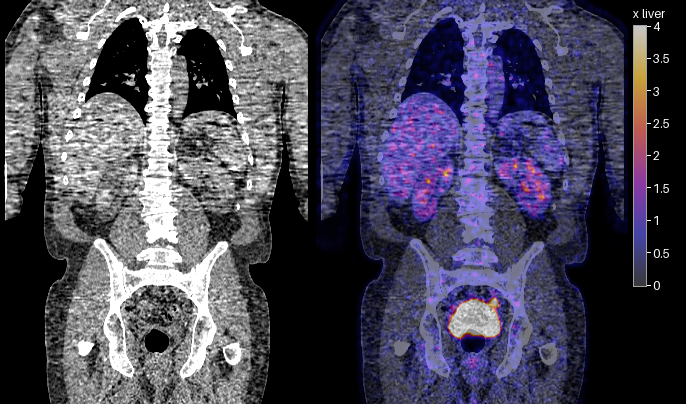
18F-FDG PET/CT, coronal view; CT on the left, PET fused with CT on the right.
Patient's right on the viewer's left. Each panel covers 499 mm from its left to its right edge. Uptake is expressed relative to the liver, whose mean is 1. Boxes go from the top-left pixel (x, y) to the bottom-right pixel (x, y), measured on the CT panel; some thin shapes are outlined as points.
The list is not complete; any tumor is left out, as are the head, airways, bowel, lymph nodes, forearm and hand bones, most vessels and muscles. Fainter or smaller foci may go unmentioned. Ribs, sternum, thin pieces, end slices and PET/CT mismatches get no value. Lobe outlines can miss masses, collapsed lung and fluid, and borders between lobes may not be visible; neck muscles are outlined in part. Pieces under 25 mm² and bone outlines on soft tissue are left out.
The plane lies in the back part of the trunk.
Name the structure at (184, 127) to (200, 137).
Stomach.
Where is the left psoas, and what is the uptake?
At (173, 184) to (206, 261); mean uptake 0.2 times the liver's.
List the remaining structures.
Right gluteus maximus: (65, 354) to (95, 403) and (68, 309) to (75, 328); mean uptake 0.2 times the liver's
Left deep back muscles: (169, 0) to (189, 21); mean uptake 0.4 times the liver's
Right lower lobe: (85, 45) to (148, 125); mean uptake 0.4 times the liver's
Sacrum: (122, 268) to (193, 295); mean uptake 0.6 times the liver's
Right gluteus minimus: (105, 300) to (107, 305)
Aorta: (172, 57) to (188, 118); mean uptake 0.8 times the liver's
Left upper lobe: outline (194, 29) (205, 32) (215, 42) (223, 60) (228, 80) (191, 41) (184, 39) (186, 34); mean uptake 0.3 times the liver's
Liver: (66, 94) to (142, 204); here 1.1 times the whole liver's mean
Right kidney: (95, 161) to (137, 221); mean uptake 1.4 times the liver's
Left femur: (224, 343) to (240, 365); mean uptake 0.1 times the liver's
Right ribs: (115, 7) to (135, 21) and (139, 18) to (146, 27) and (146, 32) to (151, 40) and (98, 40) to (104, 47) and (147, 47) to (150, 53) and (90, 59) to (95, 68) and (83, 78) to (89, 84) and (77, 92) to (83, 100) and (73, 108) to (79, 118) and (66, 132) to (71, 141) and (62, 152) to (64, 160) and (63, 177) to (67, 183)
Left kidney: (180, 157) to (234, 214); mean uptake 1.4 times the liver's
Left gluteus minimus: (214, 310) to (224, 333)
Right scapula: outline (99, 10) (101, 10) (101, 12) (95, 15) (89, 23) (89, 30) (86, 39) (78, 39) (76, 36) (77, 32) (86, 31) (89, 20) (94, 13) (98, 12) and (102, 0) to (111, 3); mean uptake 0.3 times the liver's
Vertebrae (parts of 17 levels): (164, 3) to (168, 11) and (157, 13) to (170, 24) and (146, 20) to (160, 30) and (165, 20) to (182, 34) and (163, 32) to (172, 47) and (150, 34) to (159, 49) and (150, 51) to (170, 65) and (148, 66) to (170, 80) and (150, 81) to (168, 91) and (146, 94) to (170, 106) and (145, 108) to (168, 122) and (149, 124) to (168, 138) and (148, 141) to (170, 156) and (143, 158) to (170, 175) and (141, 179) to (170, 195) and (140, 198) to (175, 216) and (144, 212) to (175, 233) and (147, 230) to (176, 242) and (167, 244) to (171, 248) and (136, 249) to (181, 265); mean uptake 0.8 times the liver's
Right gluteus medius: (72, 247) to (104, 334); mean uptake 0.2 times the liver's
Right hip bone: outline (96, 239) (103, 240) (116, 261) (121, 263) (121, 282) (128, 296) (120, 303) (118, 308) (121, 322) (123, 323) (123, 343) (125, 344) (126, 358) (133, 367) (131, 377) (122, 374) (110, 363) (110, 348) (103, 331) (103, 323) (110, 308) (110, 274) (102, 253) (94, 245) (94, 240); mean uptake 0.5 times the liver's
Left ribs: (183, 22) to (195, 30) and (174, 35) to (181, 41) and (218, 41) to (225, 50) and (170, 47) to (175, 55) and (226, 60) to (231, 69) and (229, 79) to (234, 87) and (232, 95) to (238, 103) and (237, 113) to (243, 123) and (243, 135) to (248, 144) and (249, 155) to (252, 164) and (247, 180) to (250, 188)
Right femur: (78, 340) to (92, 355)
Left gluteus maximus: (216, 367) to (246, 403) and (241, 306) to (248, 333); mean uptake 0.2 times the liver's
Right deep back muscles: (143, 0) to (163, 18); mean uptake 0.5 times the liver's
Left lower lobe: (178, 40) to (235, 119); mean uptake 0.4 times the liver's
Right psoas: (110, 187) to (140, 257); mean uptake 0.2 times the liver's
Spleen: (182, 113) to (245, 173); mean uptake 0.7 times the liver's
Left scapula: outline (211, 6) (218, 9) (241, 6) (245, 9) (243, 12) (234, 14) (231, 18) (242, 34) (243, 44) (251, 48) (251, 52) (248, 55) (241, 55) (241, 35) (237, 29) (223, 12) (212, 9); mean uptake 0.3 times the liver's
Right upper lobe: (95, 19) to (146, 68); mean uptake 0.3 times the liver's
Left ilium, acetabulum and ischium: outline (220, 242) (226, 242) (227, 248) (213, 263) (206, 296) (208, 312) (215, 323) (215, 333) (211, 342) (205, 347) (201, 366) (198, 368) (196, 366) (190, 375) (181, 378) (180, 367) (190, 356) (192, 331) (197, 317) (197, 306) (190, 298) (196, 266) (203, 262) (206, 256) (213, 251) (216, 244); mean uptake 0.5 times the liver's
Left gluteus medius: (212, 253) to (243, 340); mean uptake 0.2 times the liver's
Right adrenal gland: (138, 142) to (141, 151)
On PET there is increased uptake at (205, 183) to (212, 192), (211, 164) to (218, 173) and (222, 193) to (228, 200), in or next to the left kidney (highest among them: peak uptake 3.0 times the liver's mean). Increased uptake in or close to the right kidney lies at (108, 190) to (111, 192), (109, 179) to (114, 183) and (126, 170) to (134, 176); highest among them: peak uptake 3.8 times the liver's mean.
There is also increased uptake at (131, 299) to (184, 337) (peak over 4 x liver, where the scale ends).